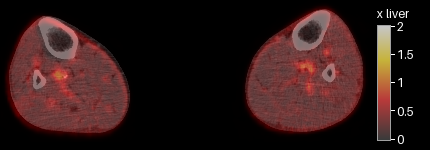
FDG PET/CT, axial view; fused image.
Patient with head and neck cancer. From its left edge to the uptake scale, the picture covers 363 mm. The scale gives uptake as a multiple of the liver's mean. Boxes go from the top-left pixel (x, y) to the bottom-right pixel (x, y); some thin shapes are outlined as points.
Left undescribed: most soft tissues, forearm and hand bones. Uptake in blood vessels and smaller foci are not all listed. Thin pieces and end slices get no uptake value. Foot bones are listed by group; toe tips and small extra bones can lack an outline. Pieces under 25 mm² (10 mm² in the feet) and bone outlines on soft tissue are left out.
The slice passes through the lower legs.
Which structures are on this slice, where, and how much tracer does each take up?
On this slice:
- Left fibula: (322, 64) to (334, 82)
- Right fibula: (33, 70) to (45, 89)
- Left tibia: (292, 10) to (329, 51); mean uptake 0.1 times the liver's
- Right tibia: (38, 17) to (77, 59); mean uptake 0.1 times the liver's